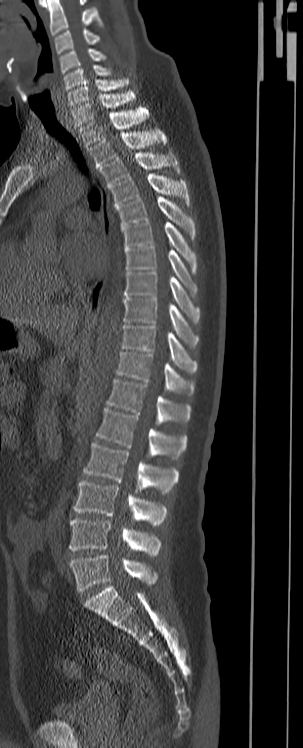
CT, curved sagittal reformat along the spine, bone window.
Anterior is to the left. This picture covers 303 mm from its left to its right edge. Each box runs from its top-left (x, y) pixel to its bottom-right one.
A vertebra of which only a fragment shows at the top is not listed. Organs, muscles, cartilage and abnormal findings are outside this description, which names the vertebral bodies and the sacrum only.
Vertebral bodies, top to bottom:
C2: (47, 0) to (68, 34) (cut by the top edge)
C3: (56, 33) to (72, 49)
C4: (60, 53) to (77, 69)
C5: (65, 70) to (83, 87)
C6: (69, 87) to (88, 102)
C7: (72, 106) to (92, 123)
T1: (80, 123) to (102, 142)
T2: (91, 142) to (112, 162)
T3: (102, 161) to (126, 182)
T4: (111, 180) to (137, 203)
T5: (118, 200) to (147, 224)
T6: (124, 225) to (152, 245)
T7: (126, 246) to (155, 269)
T8: (126, 272) to (155, 294)
T9: (125, 300) to (156, 323)
T10: (122, 326) to (155, 350)
T11: (117, 352) to (151, 379)
T12: (108, 380) to (145, 412)
L1: (99, 412) to (136, 445)
L2: (86, 446) to (127, 479)
L3: (75, 483) to (116, 514)
L4: (69, 521) to (109, 550)
L5: (71, 556) to (108, 590)
Sacrum and coccyx: (84, 584) to (190, 735)